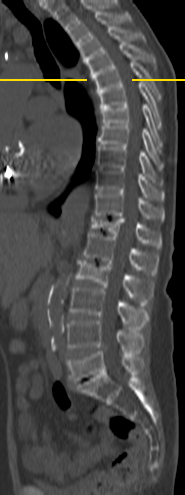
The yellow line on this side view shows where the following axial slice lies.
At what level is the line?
The line runs through the body of T5.
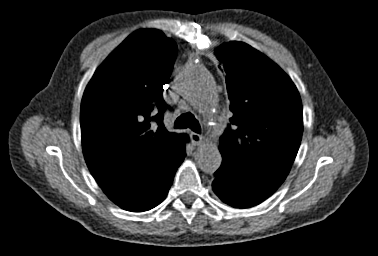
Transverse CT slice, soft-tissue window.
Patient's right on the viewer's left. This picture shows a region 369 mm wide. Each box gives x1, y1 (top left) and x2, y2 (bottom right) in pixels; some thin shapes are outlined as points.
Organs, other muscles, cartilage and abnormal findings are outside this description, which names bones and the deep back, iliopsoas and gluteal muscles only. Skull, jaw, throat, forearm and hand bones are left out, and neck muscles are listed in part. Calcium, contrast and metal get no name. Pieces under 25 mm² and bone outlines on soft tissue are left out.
| Structure | Location |
|---|---|
| T5 vertebra | x1=173 y1=161 x2=203 y2=195 and x1=181 y1=210 x2=194 y2=222 |
| part of T6 | x1=204 y1=207 x2=220 y2=219 and x1=157 y1=210 x2=169 y2=220 and x1=193 y1=198 x2=203 y2=206 and x1=173 y1=200 x2=183 y2=206 |
| left scapula | x1=279 y1=157 x2=331 y2=210 |
| right scapula | x1=47 y1=146 x2=95 y2=203 |
| left deep back muscles | x1=193 y1=213 x2=220 y2=229 |
| right deep back muscles | x1=157 y1=213 x2=185 y2=231 |
| right ribs | x1=78 y1=67 x2=94 y2=97 and x1=73 y1=121 x2=80 y2=149 and x1=83 y1=170 x2=97 y2=192 and outline 171,190 174,193 173,199 151,220 126,219 113,214 110,209 146,212 161,204 |
| left ribs | x1=290 y1=72 x2=303 y2=92 and x1=303 y1=107 x2=309 y2=126 and x1=295 y1=144 x2=306 y2=166 and outline 204,189 218,203 240,210 259,206 275,193 286,189 282,197 266,211 229,217 223,216 204,200 |